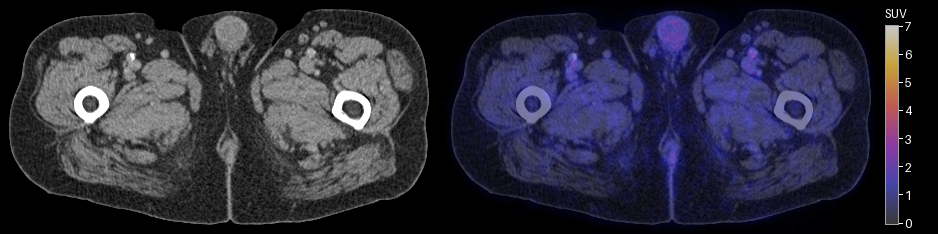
18F-FDG PET/CT, transverse slice; left: CT; right: fused PET/CT.
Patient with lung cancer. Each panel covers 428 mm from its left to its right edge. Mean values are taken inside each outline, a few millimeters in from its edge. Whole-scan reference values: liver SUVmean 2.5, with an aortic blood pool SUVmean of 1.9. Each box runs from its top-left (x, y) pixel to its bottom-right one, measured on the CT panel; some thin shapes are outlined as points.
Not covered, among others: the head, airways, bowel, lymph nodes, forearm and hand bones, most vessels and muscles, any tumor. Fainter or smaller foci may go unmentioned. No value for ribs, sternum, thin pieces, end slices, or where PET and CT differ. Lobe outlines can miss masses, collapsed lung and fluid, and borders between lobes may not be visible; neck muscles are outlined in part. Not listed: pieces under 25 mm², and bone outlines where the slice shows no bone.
Level of the upper thighs, below the pelvic bones.
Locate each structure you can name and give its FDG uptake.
The left gluteus maximus is at (289, 146) to (388, 198), SUVmean 0.5. Right gluteus maximus (64, 142) to (165, 194): SUVmean 0.5. Left femur, (332, 91) to (370, 128), SUVmean 0.7. The right femur is at (74, 86) to (108, 122), SUVmean 0.8.